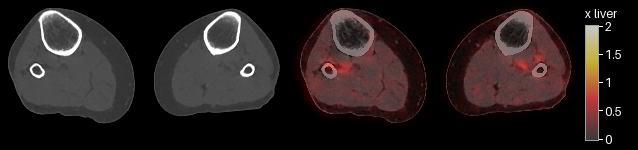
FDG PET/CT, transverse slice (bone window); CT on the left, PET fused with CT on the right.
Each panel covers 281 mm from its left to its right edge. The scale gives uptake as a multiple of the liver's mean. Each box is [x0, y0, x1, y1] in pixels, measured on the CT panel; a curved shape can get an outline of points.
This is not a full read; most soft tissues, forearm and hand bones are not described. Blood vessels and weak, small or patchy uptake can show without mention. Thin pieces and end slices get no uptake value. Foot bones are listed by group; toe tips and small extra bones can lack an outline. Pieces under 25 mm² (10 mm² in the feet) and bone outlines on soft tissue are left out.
The slice passes through the lower legs.
On this slice:
- Left fibula: [240, 62, 254, 77]
- Right fibula: [29, 62, 43, 78]
- Left tibia: [204, 10, 242, 55]; mean uptake 0.1 times the liver's
- Right tibia: [38, 8, 82, 57]; mean uptake 0.1 times the liver's